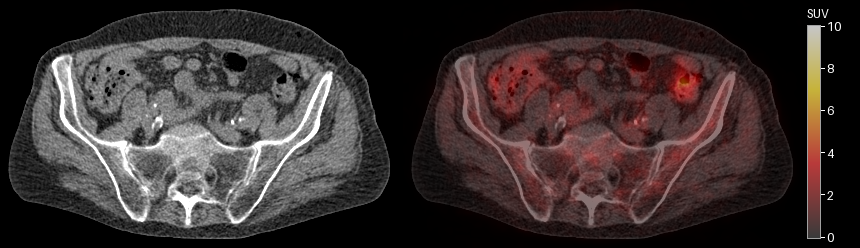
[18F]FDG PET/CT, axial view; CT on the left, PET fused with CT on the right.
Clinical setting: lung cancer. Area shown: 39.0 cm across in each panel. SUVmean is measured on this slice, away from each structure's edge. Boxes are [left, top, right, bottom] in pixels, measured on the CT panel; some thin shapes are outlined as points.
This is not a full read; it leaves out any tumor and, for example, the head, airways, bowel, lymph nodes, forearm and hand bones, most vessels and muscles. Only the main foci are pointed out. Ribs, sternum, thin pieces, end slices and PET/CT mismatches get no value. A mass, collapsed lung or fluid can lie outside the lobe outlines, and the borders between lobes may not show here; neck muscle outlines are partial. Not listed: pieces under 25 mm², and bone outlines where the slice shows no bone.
Pelvic level.
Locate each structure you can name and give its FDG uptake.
The left iliac artery is at [232, 117, 246, 127]. Right iliac artery at [146, 103, 156, 115]. Left iliac vein, [212, 122, 242, 141], SUVmean about 1.3. Right iliac vein: [141, 116, 152, 130]. The left deep back muscles are at [195, 206, 222, 225], SUVmean about 0.5. Right deep back muscles [152, 199, 182, 222]: SUVmean about 0.6. The left gluteus maximus is at [263, 179, 337, 216], SUVmean about 0.5. Right gluteus maximus [58, 173, 117, 213]: SUVmean about 0.5. The left gluteus medius is at outline 346,100 351,100 356,114 353,161 339,170 304,176 282,187 272,188 273,180 287,163 308,153 332,135 338,112, SUVmean about 0.8. Right gluteus medius, outline 38,112 45,114 58,134 105,169 108,177 105,182 79,168 49,161 38,153 33,142 33,119, SUVmean about 0.6. Left gluteus minimus outline 332,86 343,92 345,101 336,112 328,135 297,153 297,149 320,127 324,102: SUVmean about 0.7. The right gluteus minimus is at outline 50,83 57,89 60,118 75,139 61,131 53,121 50,111. Left iliopsoas, outline 317,74 319,82 302,119 288,135 270,138 261,135 256,125 247,122 243,103 249,97 266,97 280,119 294,108, SUVmean about 0.8. Right iliopsoas, [76, 91, 146, 139], SUVmean about 0.7. Left ilium outline 326,72 331,72 331,82 314,135 283,160 251,212 242,221 232,222 227,208 232,208 235,194 241,192 244,179 252,172 253,159 257,155 253,146 260,140 283,139 300,124: SUVmean about 1.4. Right ilium, outline 60,56 71,57 69,71 80,122 100,139 125,142 123,153 129,170 148,196 148,210 143,221 133,219 126,212 112,177 95,149 73,133 61,118 60,86 52,67 53,60, SUVmean about 1.1. The sacrum is at [124, 132, 256, 218], SUVmean about 1.2.
There is increased uptake outside the named organs at [275, 77, 287, 88] (peak SUV 5.2 in this picture).